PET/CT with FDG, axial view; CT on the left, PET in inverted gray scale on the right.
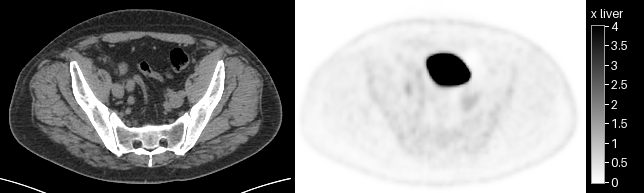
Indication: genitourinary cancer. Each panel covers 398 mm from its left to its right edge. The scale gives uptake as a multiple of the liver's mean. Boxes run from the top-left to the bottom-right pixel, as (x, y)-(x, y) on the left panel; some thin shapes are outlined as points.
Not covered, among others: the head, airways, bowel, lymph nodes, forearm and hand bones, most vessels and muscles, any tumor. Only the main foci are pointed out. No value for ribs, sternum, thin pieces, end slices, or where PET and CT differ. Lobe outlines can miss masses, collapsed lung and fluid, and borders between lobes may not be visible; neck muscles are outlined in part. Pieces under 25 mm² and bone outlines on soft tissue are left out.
Pelvis.
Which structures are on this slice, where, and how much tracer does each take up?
Left iliac artery: (179, 90)-(185, 96). Right iliac artery: (126, 78)-(134, 89). The left iliac vein is at (170, 95)-(183, 106), about 0.9 x liver. Right iliac vein (112, 83)-(123, 97): about 0.7 x liver. Left paraspinal muscles (156, 154)-(172, 164): about 0.3 x liver. The right paraspinal muscles are at (127, 153)-(147, 165), about 0.3 x liver. Left gluteus maximus, outline (249, 127) (255, 129) (254, 133) (235, 149) (201, 163) (188, 164) (186, 162) (206, 145), about 0.2 x liver. Right gluteus maximus, outline (41, 127) (69, 133) (78, 140) (111, 155) (114, 165) (100, 166) (83, 160) (50, 139), about 0.2 x liver. The left gluteus medius is at (204, 66)-(258, 137), about 0.3 x liver. The right gluteus medius is at outline (43, 70) (50, 71) (54, 88) (63, 105) (75, 119) (92, 128) (96, 133) (95, 137) (85, 137) (69, 127) (48, 123) (38, 117) (33, 81) (35, 75), about 0.3 x liver. Left gluteus minimus outline (230, 62) (239, 65) (235, 87) (224, 107) (214, 112) (225, 89) (226, 70): about 0.3 x liver. Right gluteus minimus, outline (58, 65) (66, 67) (71, 93) (84, 112) (85, 119) (75, 114) (60, 92) (56, 80), about 0.2 x liver. The left iliopsoas muscle is at (185, 49)-(223, 100), about 0.3 x liver. The right iliopsoas muscle is at outline (69, 53) (78, 53) (90, 60) (97, 70) (103, 71) (110, 78) (110, 85) (102, 99) (94, 94) (81, 67) (68, 58), about 0.4 x liver. The left iliac bone is at outline (221, 60) (224, 64) (224, 81) (220, 97) (193, 145) (182, 154) (179, 153) (186, 139) (191, 110) (205, 94) (217, 63), about 0.5 x liver. The right iliac bone is at outline (71, 62) (78, 65) (85, 82) (95, 97) (106, 107) (117, 154) (107, 148) (90, 118) (75, 98) (70, 71), about 0.5 x liver. The sacrum is at (109, 113)-(189, 165), about 0.6 x liver.
There is also increased uptake at (131, 53)-(175, 86) (peak above the display maximum of 4 x liver).